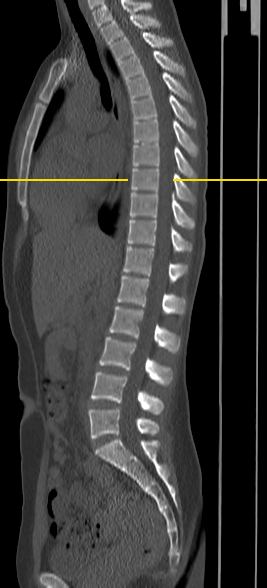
Sagittal CT along the spine; the yellow line, broken over the vertebra, marks the level of the next picture.
The line runs through the body of T9.
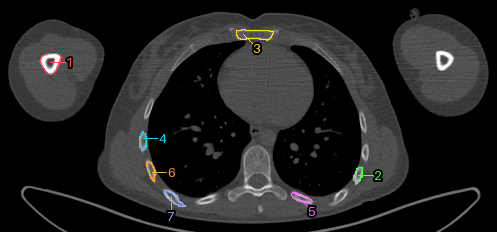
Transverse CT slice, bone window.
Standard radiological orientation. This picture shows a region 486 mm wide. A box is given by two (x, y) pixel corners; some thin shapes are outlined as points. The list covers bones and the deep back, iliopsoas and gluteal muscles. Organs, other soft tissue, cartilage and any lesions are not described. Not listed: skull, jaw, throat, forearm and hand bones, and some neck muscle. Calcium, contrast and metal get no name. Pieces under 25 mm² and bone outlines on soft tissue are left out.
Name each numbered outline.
1: right humerus
2: left 7th rib
3: sternum
4: right 6th rib
5: left 9th rib
6: right 7th rib
7: right 8th rib
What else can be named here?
Part of T8: (258, 205)-(262, 211)
T9 vertebra: outline (253, 145) (265, 148) (269, 156) (269, 178) (272, 184) (285, 190) (285, 198) (267, 191) (262, 195) (244, 192) (230, 200) (227, 195) (230, 190) (244, 183) (244, 153)
Left 4th rib: (313, 44)-(342, 74)
Left 5th rib: (360, 111)-(366, 132)
Left 6th rib: (361, 144)-(368, 161)
Left 8th rib: (329, 190)-(346, 204)
Right 4th rib: (170, 44)-(194, 70)
Right 5th rib: (144, 99)-(152, 118)
Right 9th rib: (196, 194)-(218, 203)
Left humerus: (435, 50)-(453, 70)
Left deep back muscles: (263, 195)-(298, 214)
Right deep back muscles: (216, 195)-(255, 214)